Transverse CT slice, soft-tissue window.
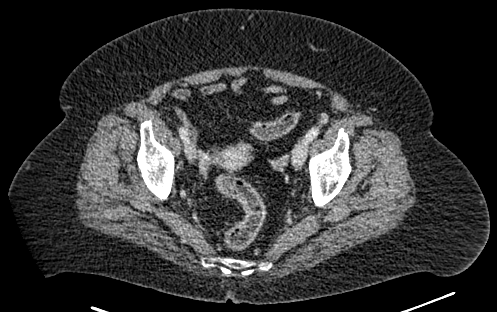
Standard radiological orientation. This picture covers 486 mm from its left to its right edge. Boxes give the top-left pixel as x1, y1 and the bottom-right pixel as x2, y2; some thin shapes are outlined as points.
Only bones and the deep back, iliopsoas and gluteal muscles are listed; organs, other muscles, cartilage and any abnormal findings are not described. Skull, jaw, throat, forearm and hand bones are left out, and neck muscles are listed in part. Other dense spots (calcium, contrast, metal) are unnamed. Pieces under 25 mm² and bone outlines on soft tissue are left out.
Pelvic level.
[{"structure": "left ilium and acetabulum", "location": "x1=309 y1=131 x2=350 y2=205"}, {"structure": "right ilium", "location": "x1=137 y1=121 x2=174 y2=199"}, {"structure": "sacrum", "location": "x1=201 y1=258 x2=254 y2=274 and x1=258 y1=263 x2=271 y2=270"}, {"structure": "left gluteus maximus", "location": "outline 385,208 400,211 399,222 390,230 358,242 305,270 291,274 278,270 286,258 324,231"}, {"structure": "right gluteus maximus", "location": "outline 83,185 176,238 193,252 199,268 184,270 156,251 87,224 78,208 78,192"}, {"structure": "left gluteus medius", "location": "x1=329 y1=143 x2=407 y2=221"}, {"structure": "right gluteus medius", "location": "x1=83 y1=131 x2=126 y2=199"}, {"structure": "left gluteus minimus", "location": "x1=340 y1=138 x2=371 y2=197"}, {"structure": "right gluteus minimus", "location": "x1=118 y1=128 x2=145 y2=190"}, {"structure": "left iliopsoas", "location": "outline 352,115 357,125 353,131 340,130 330,147 316,153 312,151 312,143 329,126"}, {"structure": "right iliopsoas", "location": "outline 140,108 153,111 176,135 179,145 174,153 161,145 151,123 135,114"}]